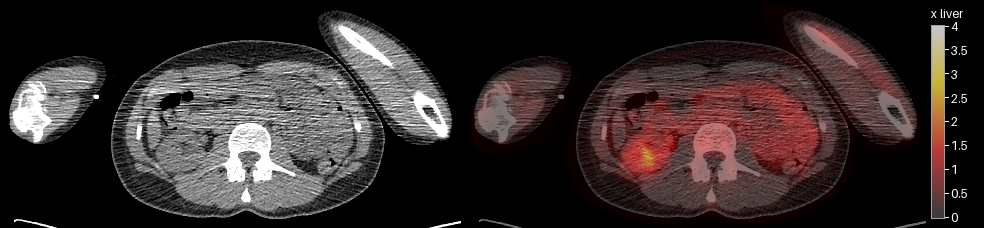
[18F]FDG PET/CT, transverse slice; left: CT; right: fused PET/CT.
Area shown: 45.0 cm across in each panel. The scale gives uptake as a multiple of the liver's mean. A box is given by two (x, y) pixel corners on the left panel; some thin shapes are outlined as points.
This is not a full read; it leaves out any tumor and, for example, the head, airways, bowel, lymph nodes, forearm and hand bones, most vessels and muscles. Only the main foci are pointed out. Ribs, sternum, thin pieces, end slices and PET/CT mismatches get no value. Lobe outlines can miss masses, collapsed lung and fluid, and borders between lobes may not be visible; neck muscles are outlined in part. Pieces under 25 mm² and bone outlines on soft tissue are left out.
The slice passes through the abdomen.
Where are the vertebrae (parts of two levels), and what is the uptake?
At (223, 123)-(294, 180) and (235, 167)-(243, 180) and (254, 167)-(263, 179) and (241, 190)-(249, 200); mean uptake 0.9 times the liver's.
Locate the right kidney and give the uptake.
At (156, 131)-(201, 171); mean uptake 1.5 times the liver's.
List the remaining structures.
Left deep back muscles: (255, 173)-(317, 208); mean uptake 0.2 times the liver's
Aorta: (255, 112)-(266, 119)
Right rib: (137, 127)-(140, 139)
Liver: (145, 109)-(161, 150)
Right deep back muscles: (178, 173)-(240, 206); mean uptake 0.2 times the liver's
Left psoas: (272, 133)-(289, 162); mean uptake 0.3 times the liver's
Right psoas: (210, 133)-(226, 162); mean uptake 0.3 times the liver's
Right humerus: (17, 88)-(50, 140); mean uptake 0.1 times the liver's
Increased uptake in or close to the right kidney lies at (178, 149)-(186, 164); peak uptake 2.6 times the liver's mean.